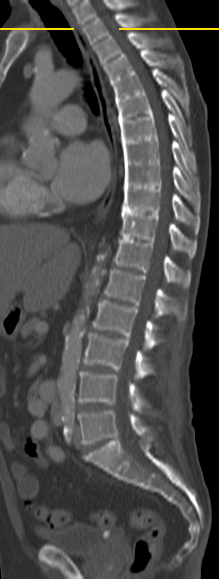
Sagittal CT along the spine; the yellow line, broken over the vertebra, marks the level of the next picture.
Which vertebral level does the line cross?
The slice is at T2.
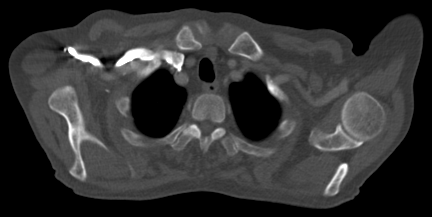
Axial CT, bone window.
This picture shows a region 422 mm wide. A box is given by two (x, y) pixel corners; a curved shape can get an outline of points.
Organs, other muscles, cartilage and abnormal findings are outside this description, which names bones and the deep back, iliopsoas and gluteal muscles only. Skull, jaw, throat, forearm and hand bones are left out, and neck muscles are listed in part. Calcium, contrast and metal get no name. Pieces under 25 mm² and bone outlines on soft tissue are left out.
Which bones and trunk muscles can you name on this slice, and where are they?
On this slice:
T2 vertebra: (192, 94)-(225, 122) and (193, 132)-(225, 153)
Part of T3: (172, 124)-(199, 148) and (221, 138)-(237, 154) and (213, 127)-(223, 133)
Left 1st rib: (267, 80)-(286, 102)
Left 2nd rib: (278, 120)-(294, 137)
Left 3rd rib: (235, 139)-(274, 156)
Right 1st rib: (138, 50)-(162, 77)
Right 2nd rib: (116, 98)-(128, 116)
Right 3rd rib: (121, 129)-(148, 146) and (155, 124)-(185, 143)
Sternum: (198, 26)-(202, 32)
Left clavicle: (229, 32)-(266, 60)
Right clavicle: (172, 25)-(201, 51)
Left humerus: (340, 91)-(387, 143)
Right humerus: (51, 75)-(65, 88)
Left scapula: (310, 123)-(361, 151) and (324, 163)-(349, 194)
Right scapula: outline (65, 85) (75, 89) (78, 103) (87, 117) (88, 129) (114, 152) (96, 142) (83, 141) (80, 153) (86, 171) (84, 179) (69, 171) (73, 153) (67, 138) (67, 122) (48, 104) (51, 92)
Left deep back muscles: (209, 146)-(237, 171)
Right deep back muscles: (166, 143)-(199, 173)